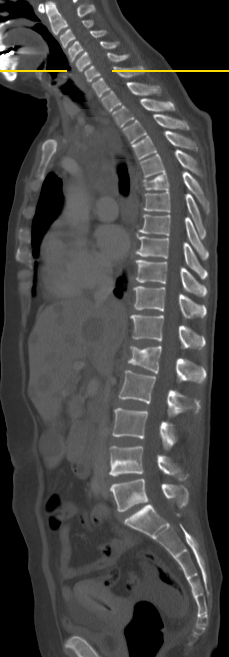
The yellow line on this side view shows where the following axial slice lies.
The line runs through the body of C6.
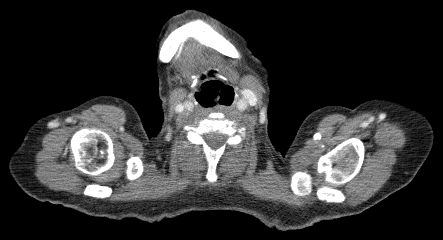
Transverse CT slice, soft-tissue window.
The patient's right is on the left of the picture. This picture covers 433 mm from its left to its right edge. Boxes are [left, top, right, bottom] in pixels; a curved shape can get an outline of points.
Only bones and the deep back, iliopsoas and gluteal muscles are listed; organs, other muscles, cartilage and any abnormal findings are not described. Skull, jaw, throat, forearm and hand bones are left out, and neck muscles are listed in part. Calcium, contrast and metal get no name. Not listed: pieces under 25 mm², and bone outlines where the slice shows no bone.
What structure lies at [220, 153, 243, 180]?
Left deep back muscles (part).
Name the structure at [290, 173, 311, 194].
Left clavicle.
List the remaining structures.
Left humerus: [318, 138, 363, 187]
Right humerus: [71, 128, 113, 174]
Right deep back muscles (part): [178, 152, 202, 180]
Left scapula: [315, 176, 343, 202]
Part of C7: outline 189,132 198,135 201,142 212,151 223,148 223,153 215,165 214,181 207,179 208,162 204,145 200,141 190,141 187,136 and [228, 135, 240, 142]
Right clavicle: [125, 157, 143, 178]
Part of C5: [210, 114, 223, 118]
C6 vertebra: [185, 120, 235, 133]
Right scapula: [85, 184, 110, 198]